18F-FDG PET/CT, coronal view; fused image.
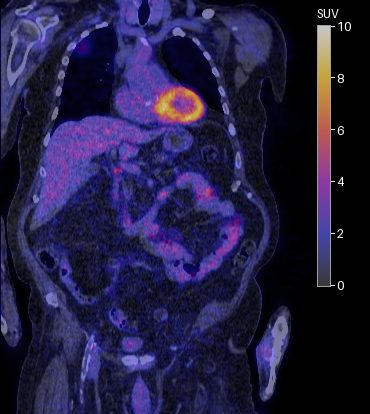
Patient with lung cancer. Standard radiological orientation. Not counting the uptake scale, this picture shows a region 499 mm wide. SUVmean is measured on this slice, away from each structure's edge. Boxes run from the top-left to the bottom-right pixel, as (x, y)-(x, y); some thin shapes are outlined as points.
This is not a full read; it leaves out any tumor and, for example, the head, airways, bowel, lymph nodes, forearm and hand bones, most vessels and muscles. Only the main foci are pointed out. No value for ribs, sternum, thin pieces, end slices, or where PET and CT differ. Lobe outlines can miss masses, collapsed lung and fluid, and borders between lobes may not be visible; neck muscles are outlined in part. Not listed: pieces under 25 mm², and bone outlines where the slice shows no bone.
The plane lies in the middle of the trunk.
Structures:
Urinary bladder: (122, 335)-(142, 351); peak SUV 4.3 in this picture
Gallbladder: (90, 165)-(96, 171)
Liver: outline (88, 116) (112, 118) (124, 124) (138, 127) (143, 131) (165, 130) (156, 138) (150, 139) (145, 143) (133, 143) (132, 145) (138, 148) (137, 153) (133, 156) (122, 158) (118, 153) (119, 143) (115, 143) (101, 153) (93, 154) (89, 161) (90, 175) (86, 181) (79, 185) (67, 201) (62, 204) (57, 213) (37, 228) (30, 229) (32, 215) (39, 201) (41, 185) (46, 177) (46, 152) (51, 135) (61, 124) (65, 122) (81, 122) (83, 118); SUVmean about 2.7
Right lower lobe: outline (59, 111) (98, 113) (85, 115) (81, 119) (68, 119) (59, 123) (52, 130)
Right middle lobe: (59, 84)-(111, 113); SUVmean about 0.5
Left upper lobe: (162, 36)-(222, 111); SUVmean about 0.6
Right upper lobe: (63, 26)-(115, 87); SUVmean about 0.6
Pancreas: (153, 154)-(171, 164) and (122, 176)-(131, 196); SUVmean about 1.3
Stomach: (163, 127)-(192, 151); SUVmean about 1.5
Left thyroid lobe: (148, 0)-(162, 23); SUVmean about 2.2
Right thyroid lobe: (126, 0)-(137, 23); SUVmean about 2.4
Myocardium: (150, 86)-(204, 123); SUVmean about 5.7
Right atrium: (113, 88)-(144, 123); SUVmean about 2.6
Left ventricle: (164, 92)-(199, 119) and (151, 97)-(156, 104); SUVmean about 5.1
Right ventricle: (144, 107)-(154, 123)
Aorta: (124, 43)-(151, 100); SUVmean about 2.4
Right external iliac or femoral artery: (82, 332)-(93, 374)
Right femoral vein: (89, 345)-(99, 372); SUVmean about 2.1
Portal and splenic vein: (117, 161)-(140, 173) and (105, 148)-(115, 160) and (154, 167)-(160, 173)
Main pulmonary artery: (146, 64)-(167, 91); SUVmean about 2.3
Right iliopsoas: (61, 309)-(81, 359); SUVmean about 1.1
Left pubic bone near the pubic tubercle: (140, 354)-(153, 364)
Right ilium: (45, 290)-(58, 306); SUVmean about 1.4
Right pubic bone near the pubic tubercle: (122, 354)-(137, 364)
Left clavicle: (202, 9)-(213, 18)
Right humerus: (7, 19)-(40, 85); SUVmean about 1.1
Right scapula: (35, 15)-(57, 40) and (16, 6)-(31, 18); SUVmean about 1.2
Right ribs: (96, 22)-(106, 27) and (80, 30)-(88, 36) and (68, 43)-(75, 50) and (62, 56)-(67, 65) and (58, 71)-(64, 78) and (56, 86)-(61, 95) and (51, 107)-(57, 119) and (44, 133)-(48, 143) and (40, 167)-(45, 175) and (33, 195)-(37, 201)
Left ribs: (172, 28)-(184, 36) and (192, 37)-(199, 44) and (204, 51)-(209, 59) and (212, 67)-(217, 76) and (218, 86)-(224, 95) and (222, 103)-(228, 113) and (229, 124)-(234, 134) and (235, 152)-(240, 166) and (236, 180)-(239, 184)
There is also increased uptake at (204, 187)-(211, 198) (peak SUV 5.3 in this picture), outside the named organs.